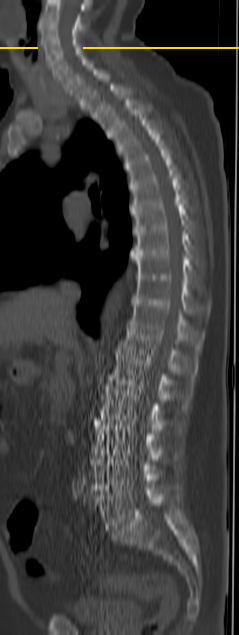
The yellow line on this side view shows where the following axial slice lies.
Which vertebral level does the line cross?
Level: C4.
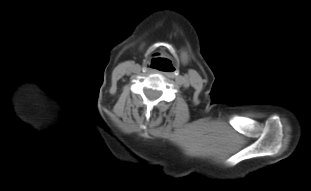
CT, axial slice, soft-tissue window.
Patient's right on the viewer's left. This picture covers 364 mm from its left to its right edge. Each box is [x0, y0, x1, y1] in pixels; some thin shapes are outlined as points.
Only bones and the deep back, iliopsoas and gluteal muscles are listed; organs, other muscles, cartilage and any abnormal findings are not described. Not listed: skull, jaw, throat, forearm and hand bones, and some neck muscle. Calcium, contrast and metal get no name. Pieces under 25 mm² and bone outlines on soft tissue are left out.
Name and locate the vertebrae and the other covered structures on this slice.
[{"structure": "C4 vertebra", "location": "outline 153,74 160,75 175,91 171,100 161,99 154,104 147,118 147,107 142,96 131,88 133,80 138,76 147,77"}, {"structure": "left clavicle", "location": "[231, 117, 257, 134]"}, {"structure": "left scapula", "location": "outline 273,118 277,118 281,129 276,150 234,162 232,157 254,144"}]